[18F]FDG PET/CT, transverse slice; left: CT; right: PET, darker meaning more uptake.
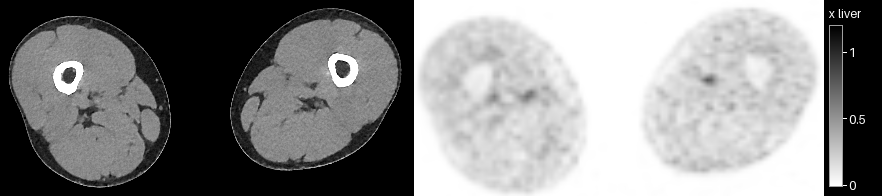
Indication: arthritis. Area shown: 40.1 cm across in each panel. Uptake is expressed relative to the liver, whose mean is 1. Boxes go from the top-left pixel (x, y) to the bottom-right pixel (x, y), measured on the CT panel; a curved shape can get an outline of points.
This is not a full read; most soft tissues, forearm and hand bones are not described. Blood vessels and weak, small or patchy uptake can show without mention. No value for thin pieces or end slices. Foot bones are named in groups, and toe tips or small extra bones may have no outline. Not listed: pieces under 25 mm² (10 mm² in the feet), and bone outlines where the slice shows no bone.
Thigh level.
| Structure | Location | Uptake |
|---|---|---|
| left femur | (327, 52) to (359, 86) | mean uptake 0.1 times the liver's |
| right femur | (53, 59) to (84, 94) | mean uptake 0.1 times the liver's |